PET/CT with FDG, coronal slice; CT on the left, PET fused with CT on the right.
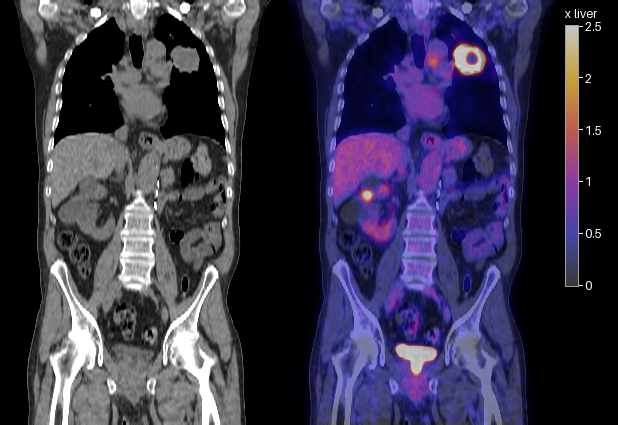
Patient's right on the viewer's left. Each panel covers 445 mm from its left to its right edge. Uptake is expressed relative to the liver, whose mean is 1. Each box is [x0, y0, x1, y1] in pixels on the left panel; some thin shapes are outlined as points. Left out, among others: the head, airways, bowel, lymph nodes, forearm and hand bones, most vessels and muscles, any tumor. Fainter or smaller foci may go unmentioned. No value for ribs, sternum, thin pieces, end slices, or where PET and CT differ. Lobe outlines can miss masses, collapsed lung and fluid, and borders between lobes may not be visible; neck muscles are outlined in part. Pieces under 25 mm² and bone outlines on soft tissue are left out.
The plane lies in the middle of the trunk.
The right adrenal gland is at [112, 175, 122, 180]. The urinary bladder is at [113, 344, 152, 358], peak above 2.5 times the liver's mean, the top of the scale. Right kidney [76, 184, 114, 240]: mean uptake 1.0 times the liver's. The liver is at [51, 134, 118, 205], here 1.0 times the whole liver's mean. The left lower lobe is at [160, 81, 224, 143], mean uptake 0.2 times the liver's. Right lower lobe, [55, 84, 122, 143], mean uptake 0.2 times the liver's. The right middle lobe is at [63, 66, 115, 96], mean uptake 0.3 times the liver's. Left upper lobe, outline 163,12 167,12 168,16 174,16 179,22 183,22 188,30 197,37 197,40 201,41 215,78 215,80 199,80 198,83 190,83 186,90 180,96 176,96 175,99 165,99 166,87 170,86 172,78 175,78 178,72 179,75 194,75 195,72 199,72 203,65 204,56 197,46 176,43 170,50 170,58 167,58 165,44 155,36 155,28, mean uptake 0.4 times the liver's. The right upper lobe is at [67, 19, 123, 71], mean uptake 0.2 times the liver's. Pancreas at [162, 169, 174, 183]. The stomach is at [162, 137, 189, 158], mean uptake 0.9 times the liver's. Left atrium, [124, 84, 160, 121], mean uptake 0.8 times the liver's. The right atrium is at [124, 116, 127, 121]. The aorta is at [138, 150, 159, 193] and [148, 41, 165, 58], mean uptake 0.8 times the liver's. Left iliac vein: [140, 287, 153, 296]. Left external iliac vein at [161, 306, 167, 321]. Right iliac vein [102, 281, 120, 311]: mean uptake 0.8 times the liver's. Inferior vena cava at [115, 144, 127, 171] and [116, 125, 127, 140]. Pulmonary artery [151, 62, 169, 77] and [119, 69, 139, 83]: mean uptake 0.7 times the liver's. Left gluteus medius [209, 281, 227, 343]: mean uptake 0.3 times the liver's. The right gluteus medius is at [40, 278, 60, 349], mean uptake 0.3 times the liver's. The left gluteus minimus is at [200, 297, 214, 346], mean uptake 0.3 times the liver's. Right gluteus minimus, outline 61,291 63,291 68,300 71,315 67,333 62,337 60,343 53,346 63,318, mean uptake 0.3 times the liver's. Left iliopsoas outline 158,234 160,234 172,262 175,275 175,302 180,303 181,300 187,300 188,297 191,297 197,290 200,278 202,278 202,286 198,296 186,311 182,312 179,318 171,318 167,303 163,299 157,283 155,241 and [195, 381, 199, 386]: mean uptake 0.3 times the liver's. Left psoas at [156, 225, 158, 230]. Right iliopsoas, outline 119,219 121,227 118,234 120,244 118,265 107,296 102,302 98,303 95,315 90,315 90,312 80,305 72,293 71,281 78,293 85,300 89,300 94,290 94,278 99,259 105,247 108,246, mean uptake 0.3 times the liver's. Left ilium and acetabulum outline 208,266 213,266 216,269 217,277 199,306 196,325 197,340 194,340 193,343 191,340 181,340 177,346 168,349 167,361 166,365 164,365 163,344 166,334 170,325 176,319 180,319 184,312 198,299: mean uptake 0.4 times the liver's. Left inferior pubic (ischiopubic) ramus at [146, 378, 155, 393]. The right ilium and acetabulum are at outline 54,262 64,262 71,293 79,305 86,312 89,312 89,315 96,322 96,327 101,337 101,365 98,365 98,353 94,352 88,343 84,343 83,340 72,340 72,337 69,336 72,330 72,312 63,287 56,275 50,271, mean uptake 0.5 times the liver's. The right inferior pubic (ischiopubic) ramus is at [108, 378, 115, 393]. The sacrum is at [126, 284, 141, 290]. The left clavicle is at [180, 3, 188, 11]. The right clavicle is at [91, 9, 99, 18]. Left femur [170, 341, 218, 424]: mean uptake 0.2 times the liver's. Right femur, [50, 337, 95, 424], mean uptake 0.3 times the liver's. Left humerus [225, 0, 245, 18]: mean uptake 0.2 times the liver's. The right humerus is at [39, 0, 56, 18]. Vertebrae (parts of six levels), [130, 0, 145, 2] and [131, 3, 147, 18] and [127, 191, 148, 208] and [124, 212, 152, 233] and [121, 237, 153, 258] and [120, 259, 153, 283], mean uptake 0.7 times the liver's. The right ribs are at [122, 3, 128, 8] and [95, 16, 105, 27] and [76, 34, 85, 43] and [65, 50, 71, 58] and [59, 69, 64, 77] and [56, 84, 61, 93] and [56, 100, 61, 111] and [53, 119, 58, 130] and [48, 137, 53, 152] and [48, 159, 52, 171] and [46, 187, 49, 196] and [50, 216, 55, 221]. Left ribs: [149, 3, 158, 8] and [169, 9, 180, 21] and [192, 28, 200, 36] and [206, 47, 213, 55] and [214, 66, 218, 74] and [217, 81, 222, 90] and [218, 97, 223, 108] and [222, 116, 227, 130] and [225, 141, 229, 152] and [229, 162, 232, 174] and [227, 187, 231, 196] and [222, 219, 226, 224].
On PET there is increased uptake at [114, 344, 154, 374], in or next to the urinary bladder (peak above 2.5 times the liver's mean, the top of the scale). On PET there is increased uptake at [80, 191, 89, 199], in or next to the right kidney (peak above 2.5 times the liver's mean, the top of the scale).
There is a focus of increased uptake in the left lung field, in or next to the left upper lobe (peak above 2.5 times the liver's mean, the top of the scale), at [171, 44, 204, 74]. There is a focus of increased uptake in the chest, left of the midline, next to the pulmonary artery and the aorta (peak uptake 1.6 times the liver's mean), at [148, 59, 154, 65].